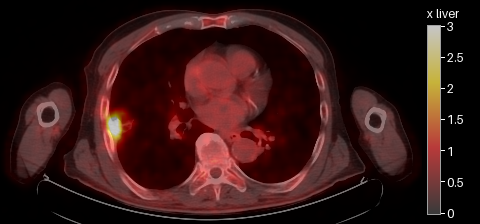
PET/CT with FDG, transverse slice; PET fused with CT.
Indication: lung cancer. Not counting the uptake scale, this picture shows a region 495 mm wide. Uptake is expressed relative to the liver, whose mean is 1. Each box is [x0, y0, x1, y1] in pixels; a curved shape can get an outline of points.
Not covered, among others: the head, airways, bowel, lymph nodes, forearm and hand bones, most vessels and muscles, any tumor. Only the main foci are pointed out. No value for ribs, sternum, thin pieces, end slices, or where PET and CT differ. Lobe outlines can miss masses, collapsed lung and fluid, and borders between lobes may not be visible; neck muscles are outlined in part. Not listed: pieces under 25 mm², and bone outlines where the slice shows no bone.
Chest.
On this slice:
Left lower lobe: [240, 122, 318, 182]; mean uptake 0.4 times the liver's
Right lower lobe: [117, 120, 212, 189] and [178, 110, 192, 126]; mean uptake 0.4 times the liver's
Right middle lobe: [111, 47, 192, 130]; mean uptake 0.4 times the liver's
Left upper lobe: [219, 26, 320, 127]; mean uptake 0.2 times the liver's
Right upper lobe: [136, 28, 224, 54]; mean uptake 0.2 times the liver's
Left atrium: [198, 96, 245, 129]; mean uptake 0.8 times the liver's
Right atrium: [183, 57, 201, 94]; mean uptake 0.8 times the liver's
Aorta: [199, 60, 229, 89] and [232, 138, 258, 163]; mean uptake 0.7 times the liver's
Junction of the right ventricular outflow tract and the main pulmonary artery: [227, 48, 254, 77]; mean uptake 0.7 times the liver's
Left deep back muscles: [221, 186, 252, 201]; mean uptake 0.4 times the liver's
Right deep back muscles: [181, 187, 213, 202]; mean uptake 0.5 times the liver's
Left humerus: [365, 106, 387, 132]; mean uptake 0.2 times the liver's
Right humerus: [37, 101, 58, 126]; mean uptake 0.2 times the liver's
Sternum: [197, 16, 228, 28]
Vertebrae (parts of two levels): [190, 136, 245, 194] and [213, 182, 222, 199]
Right ribs: [129, 30, 157, 51] and [107, 67, 117, 87] and [100, 96, 108, 119] and [104, 131, 113, 159] and [188, 165, 201, 180] and outline 119,169 137,185 147,190 154,198 143,198 135,193 124,182 118,173
Left ribs: [273, 28, 305, 53] and [315, 74, 324, 90] and [320, 104, 327, 122] and [312, 136, 323, 162] and outline 232,161 244,175 256,182 263,183 266,185 285,182 303,171 305,171 306,173 304,177 290,190 275,192 269,191 269,189 271,188 270,186 250,181 238,176 230,169 230,164
Focal uptake in the chest, right of the midline, next to a right rib and the right middle lobe, at [105, 111, 124, 143]: peak above 3 times the liver's mean, the top of the scale.